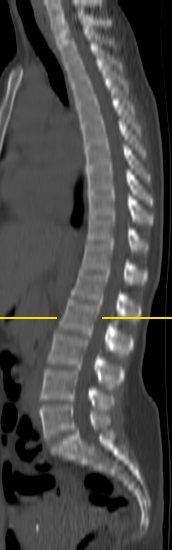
Sagittal CT along the spine; the yellow line, broken over the vertebra, marks the level of the next picture.
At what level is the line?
Level: L2.
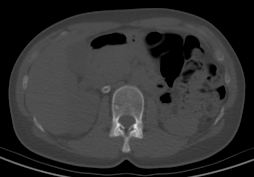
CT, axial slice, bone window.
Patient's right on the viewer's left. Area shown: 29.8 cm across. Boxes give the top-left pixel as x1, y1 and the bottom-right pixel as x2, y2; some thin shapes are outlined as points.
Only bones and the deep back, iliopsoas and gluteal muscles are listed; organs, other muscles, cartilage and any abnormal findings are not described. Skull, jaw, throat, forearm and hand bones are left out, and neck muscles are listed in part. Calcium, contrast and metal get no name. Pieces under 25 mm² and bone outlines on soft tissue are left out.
Labeled structures:
Part of L1: x1=122 y1=130 x2=137 y2=152 and x1=115 y1=129 x2=123 y2=135
L2 vertebra: x1=109 y1=86 x2=143 y2=138
Left 11th rib: x1=215 y1=108 x2=223 y2=123
Right 10th rib: x1=22 y1=76 x2=27 y2=89
Right 11th rib: x1=34 y1=117 x2=42 y2=130
Left deep back muscles: x1=132 y1=133 x2=180 y2=157
Right deep back muscles: x1=72 y1=133 x2=120 y2=156
Left psoas: x1=146 y1=99 x2=156 y2=124
Right psoas: x1=98 y1=99 x2=108 y2=123